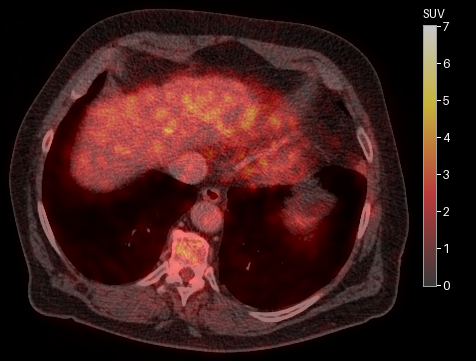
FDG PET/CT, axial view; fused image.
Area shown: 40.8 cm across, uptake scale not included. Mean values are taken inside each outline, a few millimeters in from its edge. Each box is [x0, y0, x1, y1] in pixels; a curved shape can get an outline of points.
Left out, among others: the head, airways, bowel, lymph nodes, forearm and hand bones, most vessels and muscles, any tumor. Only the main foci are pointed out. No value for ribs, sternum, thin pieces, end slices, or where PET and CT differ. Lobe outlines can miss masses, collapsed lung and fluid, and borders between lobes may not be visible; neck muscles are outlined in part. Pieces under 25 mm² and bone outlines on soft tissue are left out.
Level of the lung bases and upper abdomen.
| Structure | Location | Uptake |
|---|---|---|
| liver | [70, 75, 262, 190] | mean SUV 2.5 |
| lower lobe of the left lung | [220, 166, 365, 307] | mean SUV 0.5 |
| lower lobe of the right lung | [43, 108, 195, 284] | mean SUV 0.5 |
| middle lobe of the right lung | [73, 74, 103, 110] | - |
| spleen | [284, 202, 311, 228] | - |
| right ventricle | [238, 123, 268, 139] | - |
| aorta | [190, 202, 222, 231] | mean SUV 1.8 |
| IVC | [167, 152, 206, 184] | mean SUV 1.8 |
| left paraspinal muscles | [187, 294, 246, 331] | mean SUV 0.9 |
| right paraspinal muscles | [103, 288, 179, 318] | mean SUV 0.9 |
| vertebrae (parts of two levels) | [166, 231, 208, 284] and [178, 285, 199, 305] and [158, 285, 165, 293] | mean SUV 2.8 |
| right ribs | [72, 91, 78, 97] and [43, 129, 52, 151] and [38, 202, 57, 250] and [136, 262, 167, 285] | - |
| left ribs | [357, 128, 371, 159] and [358, 202, 369, 236] and [205, 267, 219, 290] and outline 317,294 322,294 308,307 277,321 266,321 251,314 283,311 | - |